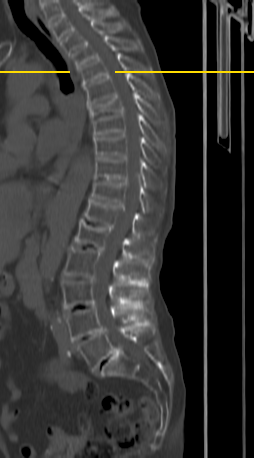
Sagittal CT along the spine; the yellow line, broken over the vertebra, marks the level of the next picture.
The line crosses the T5 vertebral body.
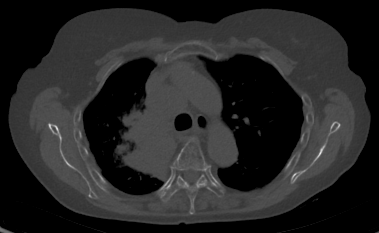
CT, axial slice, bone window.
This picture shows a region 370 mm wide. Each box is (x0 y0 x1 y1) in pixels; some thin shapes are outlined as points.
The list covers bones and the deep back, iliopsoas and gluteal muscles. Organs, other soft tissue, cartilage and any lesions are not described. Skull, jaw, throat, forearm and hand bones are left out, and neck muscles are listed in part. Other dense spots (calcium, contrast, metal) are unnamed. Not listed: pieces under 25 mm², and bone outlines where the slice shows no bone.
T5 vertebra: (175 138 205 170) and (187 187 198 213). The part of T6 is at (161 177 187 200) and (196 176 222 196). Sternum at (165 41 215 59). The left scapula is at (291 122 340 182). The right scapula is at outline 49,124 57,126 61,135 61,149 64,157 86,178 96,196 89,196 89,187 84,178 64,161 59,149 59,139 50,130. Left deep back muscles: (197 191 226 209). Right deep back muscles at (157 192 187 211). The right ribs are at (97 63 119 91) and (74 111 80 127) and (74 128 81 141) and (80 147 88 159) and (157 168 175 195) and (89 170 108 192). Left ribs: (261 56 283 75) and (302 95 310 107) and (306 113 313 124) and (300 132 308 146) and (284 154 298 178) and (206 169 223 191).